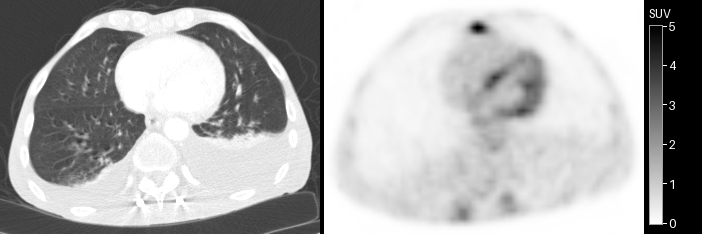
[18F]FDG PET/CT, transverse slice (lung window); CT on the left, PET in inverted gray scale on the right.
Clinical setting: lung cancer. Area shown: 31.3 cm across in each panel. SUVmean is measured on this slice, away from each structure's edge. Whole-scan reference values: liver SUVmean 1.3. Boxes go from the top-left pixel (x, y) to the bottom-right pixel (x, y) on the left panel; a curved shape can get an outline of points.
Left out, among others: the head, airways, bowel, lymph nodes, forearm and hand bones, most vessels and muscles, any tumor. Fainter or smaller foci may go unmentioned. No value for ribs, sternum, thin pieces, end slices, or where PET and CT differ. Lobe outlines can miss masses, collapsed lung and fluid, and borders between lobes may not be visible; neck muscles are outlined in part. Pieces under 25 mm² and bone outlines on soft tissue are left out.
The slice passes through the chest.
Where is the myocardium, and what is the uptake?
Outline (201, 47) (217, 52) (226, 74) (223, 96) (214, 108) (204, 113) (196, 107) (212, 96) (218, 80) (211, 59) (204, 57) (199, 60) (188, 71) (173, 77) (168, 85) (164, 80) (167, 70) (176, 61); SUVmean 2.1, above the liver.
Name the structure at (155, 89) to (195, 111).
Left atrium, SUVmean 1.4, similar to the liver.
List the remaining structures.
Right ribs: (73, 25) to (91, 42) and (30, 74) to (46, 94) and (24, 115) to (32, 134) and (21, 147) to (27, 166) and (127, 176) to (133, 187) and (30, 181) to (46, 200) and (72, 207) to (95, 216)
Right deep back muscles: (104, 204) to (144, 220); SUVmean 0.9
Left ribs: (269, 60) to (285, 79) and (286, 101) to (295, 120) and (289, 130) to (295, 146) and (275, 164) to (286, 183) and (181, 166) to (197, 184) and (230, 191) to (254, 199)
Aorta: (164, 118) to (189, 140); SUVmean 1.3, similar to the liver
Right lower lobe: (28, 101) to (142, 187); SUVmean 0.3, well below the liver
Vertebrae (parts of two levels): (164, 174) to (177, 182) and (141, 178) to (152, 183) and outline (176, 180) (178, 180) (177, 185) (163, 195) (161, 206) (152, 194) (145, 193) (139, 188) (139, 184) (161, 187)
Right atrium: (115, 54) to (161, 109); SUVmean 1.1, below the liver
Right middle lobe: (33, 27) to (136, 114); SUVmean 0.2, well below the liver
Left ventricle: (169, 58) to (217, 106); SUVmean 2.0, above the liver
Left lower lobe: (195, 78) to (286, 136); SUVmean 0.3, well below the liver
Left upper lobe: outline (199, 23) (217, 23) (234, 30) (265, 58) (275, 77) (267, 77) (257, 85) (241, 89) (224, 102) (228, 78) (221, 55) (206, 43) (179, 33) (179, 30); SUVmean 0.2, well below the liver
Right ventricle: (133, 35) to (201, 77); SUVmean 1.1, below the liver
Left deep back muscles: (170, 194) to (217, 214); SUVmean 0.8
Focal uptake in the chest, near the midline, at (146, 22) to (161, 30): peak above SUV 5, the top of the scale.